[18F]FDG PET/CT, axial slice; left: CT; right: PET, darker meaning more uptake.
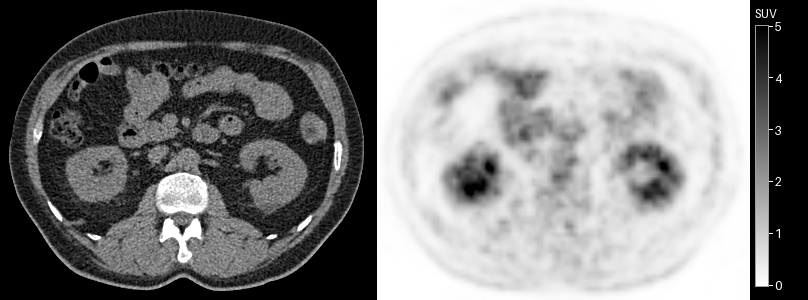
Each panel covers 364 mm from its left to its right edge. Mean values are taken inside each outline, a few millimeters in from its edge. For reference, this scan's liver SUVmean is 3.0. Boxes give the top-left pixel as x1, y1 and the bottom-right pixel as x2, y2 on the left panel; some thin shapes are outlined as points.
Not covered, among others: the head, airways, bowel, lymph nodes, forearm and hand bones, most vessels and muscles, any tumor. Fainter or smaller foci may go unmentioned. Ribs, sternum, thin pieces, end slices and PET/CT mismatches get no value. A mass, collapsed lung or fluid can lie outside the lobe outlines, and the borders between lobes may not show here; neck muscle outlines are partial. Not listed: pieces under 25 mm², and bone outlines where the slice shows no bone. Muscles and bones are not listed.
Abdomen.
Left kidney, x1=240 y1=139 x2=307 y2=203, mean SUV 3.2, similar to the liver. Right kidney, x1=66 y1=145 x2=127 y2=201, mean SUV 3.2, similar to the liver. Pancreas x1=140 y1=121 x2=177 y2=140: mean SUV 2.5, below the liver. Aorta, x1=177 y1=147 x2=199 y2=169, mean SUV 2.0, below the liver. The IVC is at x1=148 y1=145 x2=168 y2=161, mean SUV 1.8, below the liver.
Increased uptake in or close to the left kidney lies at x1=282 y1=162 x2=290 y2=170; peak above the display maximum of SUV 5. On PET there is increased uptake at x1=87 y1=179 x2=108 y2=195 and x1=109 y1=162 x2=116 y2=172, in or next to the right kidney (highest among them: peak above the display maximum of SUV 5).